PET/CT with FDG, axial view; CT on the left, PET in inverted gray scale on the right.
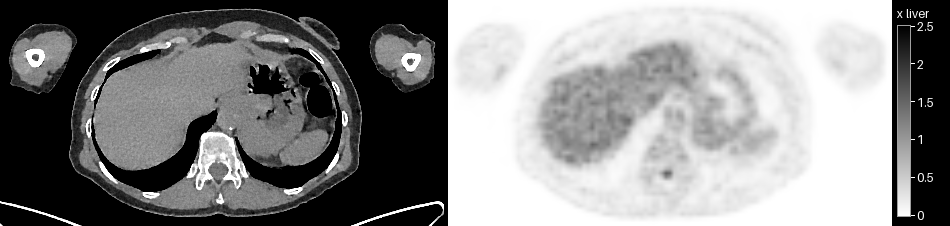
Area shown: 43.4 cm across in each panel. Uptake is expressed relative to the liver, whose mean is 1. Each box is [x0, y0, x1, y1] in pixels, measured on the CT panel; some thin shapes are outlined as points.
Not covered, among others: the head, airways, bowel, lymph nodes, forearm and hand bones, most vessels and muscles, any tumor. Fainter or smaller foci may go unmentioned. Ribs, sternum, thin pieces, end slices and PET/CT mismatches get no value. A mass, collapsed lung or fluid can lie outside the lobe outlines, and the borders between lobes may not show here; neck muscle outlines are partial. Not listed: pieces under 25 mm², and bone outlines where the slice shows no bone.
Level of the lung bases and upper abdomen.
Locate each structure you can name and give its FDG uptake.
Anatomy and uptake:
Liver: [93, 42, 251, 170]; here 1.0 times the whole liver's mean
Lower lobe of the left lung: outline 339,116 340,141 334,157 323,170 300,186 279,186 255,177 242,160 239,147 253,162 270,170 306,167 330,149 335,141 and [298, 49, 312, 57]; about 0.1 x liver
Lower lobe of the right lung: outline 212,113 214,121 198,135 194,158 186,172 160,189 139,189 119,180 110,173 98,153 112,167 126,173 154,170 171,161 186,146 193,122 and [107, 67, 115, 74]; about 0.1 x liver
Middle lobe of the right lung: [113, 52, 154, 67]
Spleen: [279, 130, 329, 166]; about 0.6 x liver
Stomach with its contents: [232, 53, 304, 155]; about 0.6 x liver
Aorta: [216, 108, 238, 129]; about 0.7 x liver
IVC: [192, 105, 198, 112]
Left paraspinal muscles: [226, 183, 280, 205]; about 0.2 x liver
Right paraspinal muscles: [163, 183, 214, 205]; about 0.2 x liver
Left humerus: [402, 52, 421, 71]; about 0.2 x liver
Right humerus: [26, 47, 45, 66]; about 0.2 x liver
Vertebra: [195, 131, 241, 187]; about 0.6 x liver
Right ribs: [103, 57, 119, 70] and [91, 86, 99, 99] and [86, 119, 91, 136] and [100, 162, 117, 182] and [188, 164, 197, 176] and [143, 193, 159, 198]
Left ribs: [309, 49, 322, 62] and [332, 82, 339, 95] and [341, 111, 347, 125] and [326, 154, 337, 173] and [239, 163, 247, 176] and [284, 187, 301, 194]